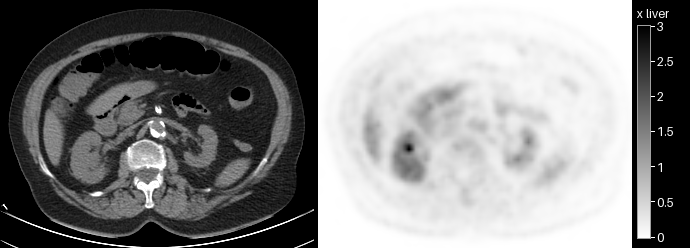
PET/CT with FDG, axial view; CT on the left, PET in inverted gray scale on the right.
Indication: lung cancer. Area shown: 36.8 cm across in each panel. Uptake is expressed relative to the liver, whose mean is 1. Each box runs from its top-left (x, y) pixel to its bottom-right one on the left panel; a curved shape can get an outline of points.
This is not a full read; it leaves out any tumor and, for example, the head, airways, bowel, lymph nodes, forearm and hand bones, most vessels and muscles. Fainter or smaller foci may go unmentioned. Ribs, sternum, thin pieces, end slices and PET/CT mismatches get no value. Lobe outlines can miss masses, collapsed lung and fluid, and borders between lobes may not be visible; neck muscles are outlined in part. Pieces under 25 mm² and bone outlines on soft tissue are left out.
Abdomen.
| Structure | Location | Uptake |
|---|---|---|
| left kidney | (184, 125) to (218, 166) | mean uptake 1.0 times the liver's |
| right kidney | (70, 131) to (106, 183) | mean uptake 1.4 times the liver's |
| liver | (43, 110) to (63, 165) and (94, 81) to (151, 109) | here 1.0 times the whole liver's mean |
| pancreas | (117, 102) to (141, 125) | mean uptake 0.8 times the liver's |
| spleen | (216, 158) to (250, 185) | mean uptake 0.8 times the liver's |
| stomach | (128, 92) to (145, 97) | - |
| aorta | (149, 120) to (164, 134) | - |
| inferior vena cava | (126, 126) to (133, 130) | - |
| left deep back muscles | (155, 184) to (203, 217) | mean uptake 0.3 times the liver's |
| right deep back muscles | (88, 190) to (142, 216) | mean uptake 0.3 times the liver's |
| left psoas | (168, 152) to (175, 170) | - |
| right psoas | (119, 157) to (126, 178) | - |
| vertebrae (parts of two levels) | (127, 140) to (165, 169) and (157, 173) to (162, 183) and (133, 177) to (137, 184) and (137, 181) to (158, 207) | - |
| right ribs | (39, 157) to (51, 176) and (90, 192) to (102, 196) | - |
| left rib | (256, 159) to (266, 172) | - |
On PET there is increased uptake at (86, 144) to (94, 151), in or next to the right kidney (peak above 3 times the liver's mean, the top of the scale).